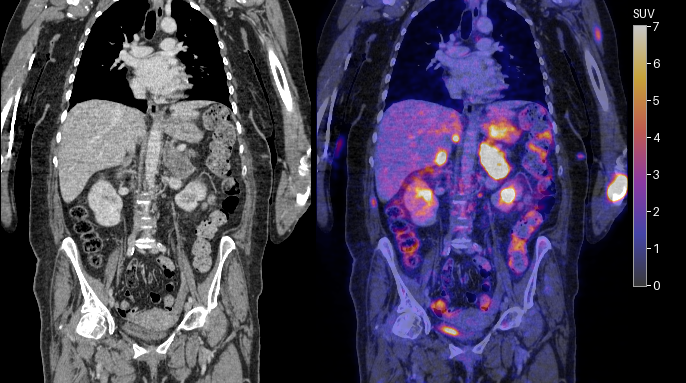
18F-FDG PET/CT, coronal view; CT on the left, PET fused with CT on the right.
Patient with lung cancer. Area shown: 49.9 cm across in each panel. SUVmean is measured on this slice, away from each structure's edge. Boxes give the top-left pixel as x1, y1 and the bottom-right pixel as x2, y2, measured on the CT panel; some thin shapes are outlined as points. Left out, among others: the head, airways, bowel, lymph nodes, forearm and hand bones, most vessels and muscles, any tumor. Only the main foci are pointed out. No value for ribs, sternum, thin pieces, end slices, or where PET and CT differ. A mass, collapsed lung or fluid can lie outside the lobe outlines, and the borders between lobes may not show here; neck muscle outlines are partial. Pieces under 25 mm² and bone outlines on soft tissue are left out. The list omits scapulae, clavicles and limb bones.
The plane lies in the middle of the trunk.
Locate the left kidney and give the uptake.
At x1=174 y1=181 x2=205 y2=210; above SUV 7, the top of the scale.
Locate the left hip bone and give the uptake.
Outline 223,236 228,236 234,242 234,248 228,252 221,265 217,295 215,296 217,303 207,309 209,289 218,271 220,241 and x1=178 y1=306 x2=205 y2=329 and outline 171,334 173,335 165,352 162,353 155,350; SUVmean 1.5.
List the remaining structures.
Left atrium: x1=136 y1=56 x2=175 y2=92; SUVmean 1.3
Pancreas: x1=178 y1=149 x2=196 y2=160
Right upper lobe: x1=80 y1=0 x2=147 y2=62; SUVmean 0.5
Right lower lobe: x1=69 y1=77 x2=146 y2=111; SUVmean 0.6
Right gluteus medius: x1=52 y1=252 x2=69 y2=320; SUVmean 0.8
Stomach: x1=164 y1=110 x2=203 y2=142; SUVmean 4.4; within 1 cm of its outline or inside it: peak above SUV 7, the top of the scale
Myocardium: x1=171 y1=72 x2=187 y2=96
Pulmonary artery: x1=130 y1=46 x2=151 y2=56 and x1=160 y1=38 x2=174 y2=51; SUVmean 1.5
Spleen: x1=181 y1=109 x2=198 y2=116
Right gluteus minimus: outline 71,268 78,278 81,299 76,309 67,318 63,318 73,296; SUVmean 0.6
Inferior vena cava: x1=124 y1=108 x2=140 y2=154 and x1=132 y1=86 x2=144 y2=98 and x1=134 y1=211 x2=139 y2=228; SUVmean 2.0
Right iliac or femoral artery: x1=127 y1=246 x2=133 y2=255 and x1=108 y1=287 x2=111 y2=295
Right adrenal gland: x1=122 y1=155 x2=131 y2=165
Left adrenal gland: x1=163 y1=156 x2=170 y2=168
Left iliopsoas: outline 177,249 182,252 187,261 196,285 211,271 218,252 217,271 206,293 205,301 199,305 193,303 190,291 183,280 and x1=207 y1=322 x2=225 y2=346; SUVmean 0.9
Aorta: x1=145 y1=122 x2=160 y2=187 and x1=160 y1=18 x2=176 y2=31; SUVmean 1.6
Right middle lobe: x1=71 y1=57 x2=126 y2=93; SUVmean 0.6
Right kidney: x1=87 y1=179 x2=121 y2=225; SUVmean 4.0
Right ribs: x1=96 y1=11 x2=100 y2=15 and x1=85 y1=28 x2=89 y2=34 and x1=79 y1=42 x2=83 y2=49 and x1=74 y1=59 x2=79 y2=65 and x1=69 y1=74 x2=73 y2=82 and x1=66 y1=91 x2=70 y2=100 and x1=61 y1=110 x2=65 y2=121 and x1=56 y1=132 x2=59 y2=141 and x1=53 y1=156 x2=56 y2=165
Vertebrae (parts of three levels): x1=138 y1=200 x2=149 y2=218 and x1=143 y1=226 x2=150 y2=227 and x1=138 y1=239 x2=152 y2=240 and x1=136 y1=244 x2=148 y2=247
Left upper lobe: x1=171 y1=0 x2=228 y2=96; SUVmean 0.6
Left iliac or femoral artery: x1=157 y1=243 x2=165 y2=251 and x1=188 y1=297 x2=191 y2=301
Right iliac or femoral vein: x1=127 y1=232 x2=135 y2=246 and x1=108 y1=296 x2=114 y2=305
Left iliac or femoral vein: x1=183 y1=302 x2=190 y2=311 and x1=149 y1=245 x2=158 y2=251
Left ribs: x1=190 y1=2 x2=199 y2=8 and x1=209 y1=19 x2=215 y2=23 and x1=218 y1=42 x2=222 y2=47 and x1=223 y1=57 x2=227 y2=64 and x1=227 y1=72 x2=229 y2=78 and x1=229 y1=86 x2=232 y2=93 and x1=232 y1=102 x2=235 y2=112 and x1=236 y1=121 x2=240 y2=133 and x1=240 y1=145 x2=242 y2=151 and x1=242 y1=166 x2=246 y2=174
Left gluteus minimus: x1=219 y1=269 x2=232 y2=313; SUVmean 0.7
Left lower lobe: x1=188 y1=89 x2=231 y2=107
Right hip bone: outline 65,237 70,237 75,245 76,261 81,275 98,301 107,309 114,322 114,330 111,333 108,331 108,324 99,316 86,316 80,310 84,303 82,287 71,259 62,248 and x1=133 y1=344 x2=146 y2=357; SUVmean 1.4
Right atrium: x1=130 y1=79 x2=142 y2=91
Liver: x1=58 y1=100 x2=128 y2=202 and x1=171 y1=102 x2=206 y2=110 and x1=135 y1=114 x2=144 y2=138; SUVmean 2.1 outside the foci
Right iliopsoas: outline 116,250 114,273 107,287 107,299 105,303 101,303 82,275 80,265 88,274 102,280 108,259 112,252 and x1=79 y1=342 x2=92 y2=358; SUVmean 1.1
Left gluteus medius: x1=228 y1=252 x2=245 y2=309; SUVmean 0.8
Portal and splenic vein: x1=177 y1=144 x2=184 y2=150
On PET there is increased uptake at x1=183 y1=186 x2=198 y2=203, in or next to the left kidney (peak above SUV 7, the top of the scale). On PET there is increased uptake at x1=91 y1=187 x2=93 y2=190, x1=97 y1=177 x2=117 y2=208 and x1=102 y1=211 x2=108 y2=213, in or next to the right kidney (highest among them: peak above SUV 7, the top of the scale).
There is a focus of increased uptake at the level of the abdomen, 25 cm left of the midline (peak above SUV 7, the top of the scale), at x1=291 y1=174 x2=311 y2=201. Focal uptake over the liver, at x1=118 y1=149 x2=130 y2=165: peak above SUV 7, the top of the scale. There is a focus of increased uptake at the edge of the liver (peak above SUV 7, the top of the scale), at x1=136 y1=133 x2=142 y2=141. A focus of increased uptake lies at the level of the chest, 21 cm left of the midline, at x1=279 y1=28 x2=284 y2=38; peak SUV 4.2 in this picture.
Further areas of uptake in the abdomen or pelvis: x1=162 y1=139 x2=193 y2=179, x1=196 y1=235 x2=208 y2=249, x1=126 y1=326 x2=142 y2=335, x1=116 y1=300 x2=129 y2=312, x1=213 y1=144 x2=229 y2=157 and x1=222 y1=131 x2=233 y2=137; highest among them: peak above SUV 7, the top of the scale.